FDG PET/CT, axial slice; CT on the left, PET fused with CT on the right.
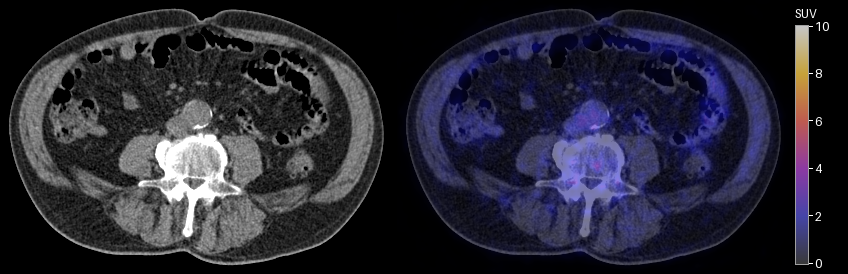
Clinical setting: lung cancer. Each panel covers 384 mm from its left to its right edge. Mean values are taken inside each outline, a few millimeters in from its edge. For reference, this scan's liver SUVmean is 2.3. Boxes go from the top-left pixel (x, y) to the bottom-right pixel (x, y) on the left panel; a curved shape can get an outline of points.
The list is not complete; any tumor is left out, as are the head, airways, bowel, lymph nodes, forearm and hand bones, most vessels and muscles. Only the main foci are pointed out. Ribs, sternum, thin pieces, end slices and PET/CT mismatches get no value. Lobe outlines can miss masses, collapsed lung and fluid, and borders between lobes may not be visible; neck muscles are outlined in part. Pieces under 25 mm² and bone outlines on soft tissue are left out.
The slice passes through the abdomen.
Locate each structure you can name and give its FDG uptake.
On this slice:
Aorta: (184, 100) to (211, 126); SUVmean 2.0, similar to the liver
Inferior vena cava: (167, 117) to (187, 134); SUVmean 2.0, similar to the liver
Left deep back muscles: (198, 200) to (263, 249); SUVmean 0.8
Right deep back muscles: (115, 195) to (183, 242); SUVmean 0.7
Left psoas: (225, 137) to (260, 183); SUVmean 0.9
Right psoas: (122, 135) to (157, 176); SUVmean 0.9
Vertebrae (parts of two levels): outline (199, 136) (213, 137) (221, 146) (225, 154) (222, 178) (241, 191) (224, 196) (197, 197) (190, 225) (192, 233) (185, 236) (186, 192) (174, 191) (168, 199) (158, 187) (137, 185) (143, 180) (161, 179) (165, 174) (156, 156) (159, 143) (169, 142) (173, 146) (188, 137) and (174, 191) to (181, 199); SUVmean 1.8